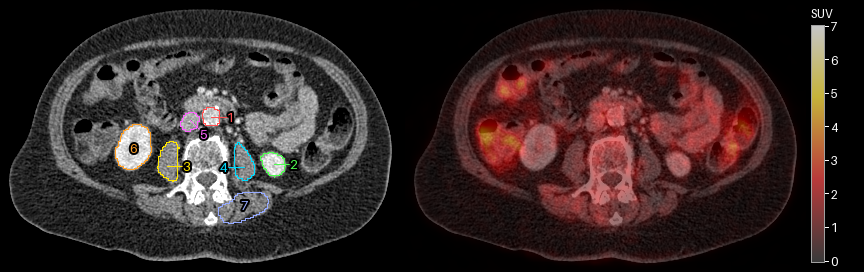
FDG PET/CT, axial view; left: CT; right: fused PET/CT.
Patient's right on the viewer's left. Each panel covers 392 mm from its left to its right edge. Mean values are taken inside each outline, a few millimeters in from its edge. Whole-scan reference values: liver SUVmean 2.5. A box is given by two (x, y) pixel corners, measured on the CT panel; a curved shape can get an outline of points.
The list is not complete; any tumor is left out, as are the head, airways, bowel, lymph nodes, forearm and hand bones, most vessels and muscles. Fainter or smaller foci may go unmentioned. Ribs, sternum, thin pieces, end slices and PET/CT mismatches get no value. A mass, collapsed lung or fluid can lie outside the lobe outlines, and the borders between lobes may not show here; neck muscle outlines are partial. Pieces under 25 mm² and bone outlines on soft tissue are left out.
Abdomen.
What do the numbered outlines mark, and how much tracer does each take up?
1: aorta, mean SUV 2.0, below the liver
2: left kidney
3: right psoas muscle, mean SUV 1.0
4: left psoas muscle, mean SUV 0.8
5: IVC, mean SUV 1.8, below the liver
6: right kidney
7: left paraspinal muscles, mean SUV 0.8
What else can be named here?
Right paraspinal muscles: (143, 196)-(204, 225); mean SUV 1.4
Vertebrae (parts of two levels): (168, 136)-(230, 202) and (195, 192)-(204, 203) and (214, 192)-(222, 202) and (205, 213)-(216, 223); mean SUV 1.7